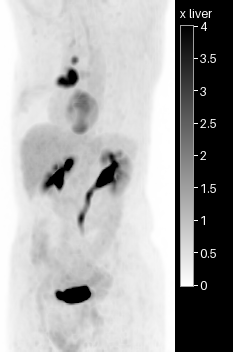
MIP of an FDG PET scan, seen from 45° left of the front (left anterior oblique), shoulders to thighs, in inverted gray scale.
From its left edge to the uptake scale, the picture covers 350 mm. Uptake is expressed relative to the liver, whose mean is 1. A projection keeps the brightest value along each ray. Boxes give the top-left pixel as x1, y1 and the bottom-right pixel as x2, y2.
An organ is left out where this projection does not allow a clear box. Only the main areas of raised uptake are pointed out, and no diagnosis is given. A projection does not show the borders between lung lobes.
Visible uptake, head to foot:
Heart: x1=44 y1=79 x2=101 y2=135; peak uptake 2.4 times the liver's mean
Left kidney: x1=95 y1=144 x2=134 y2=197; peak above 4 times the liver's mean, the top of the scale
Right kidney: x1=38 y1=151 x2=81 y2=195; peak above 4 times the liver's mean, the top of the scale
Urinary bladder: x1=54 y1=284 x2=93 y2=305; peak above 4 times the liver's mean, the top of the scale
There is a focus of increased uptake in the right lung field, in or next to the right lower lobe (peak above 4 times the liver's mean, the top of the scale), at x1=55 y1=66 x2=79 y2=87. There is a focus of increased uptake in the chest, near the midline (peak uptake 2.8 times the liver's mean), at x1=70 y1=56 x2=78 y2=65.
There is also increased uptake at x1=77 y1=174 x2=105 y2=227 on this projection (peak above 4 times the liver's mean, the top of the scale).